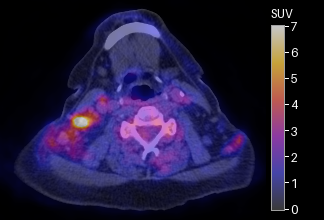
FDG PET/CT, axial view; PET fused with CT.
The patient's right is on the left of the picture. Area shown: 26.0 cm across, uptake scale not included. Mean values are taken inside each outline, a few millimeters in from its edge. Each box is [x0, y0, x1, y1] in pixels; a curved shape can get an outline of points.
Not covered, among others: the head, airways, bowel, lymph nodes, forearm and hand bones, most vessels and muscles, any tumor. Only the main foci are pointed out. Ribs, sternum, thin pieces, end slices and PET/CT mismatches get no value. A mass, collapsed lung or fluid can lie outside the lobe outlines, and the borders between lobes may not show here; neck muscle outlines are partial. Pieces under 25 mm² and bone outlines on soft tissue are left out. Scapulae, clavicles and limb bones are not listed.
Level of the middle cervical spine.
Cervical vertebrae (parts of two levels): [137, 106, 158, 117] and outline 159,114 163,115 164,123 170,118 175,120 175,133 159,137 153,146 158,149 158,154 148,151 142,159 144,146 133,136 122,137 121,123 126,121 132,125 134,115 142,121 153,121.
A focus of increased uptake lies at the level of the middle of the neck, far right of the midline, at [66, 112, 96, 139]; peak above SUV 7, the top of the scale.